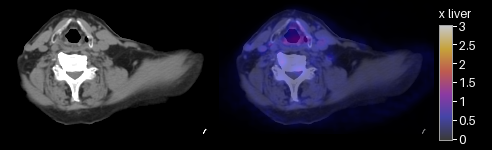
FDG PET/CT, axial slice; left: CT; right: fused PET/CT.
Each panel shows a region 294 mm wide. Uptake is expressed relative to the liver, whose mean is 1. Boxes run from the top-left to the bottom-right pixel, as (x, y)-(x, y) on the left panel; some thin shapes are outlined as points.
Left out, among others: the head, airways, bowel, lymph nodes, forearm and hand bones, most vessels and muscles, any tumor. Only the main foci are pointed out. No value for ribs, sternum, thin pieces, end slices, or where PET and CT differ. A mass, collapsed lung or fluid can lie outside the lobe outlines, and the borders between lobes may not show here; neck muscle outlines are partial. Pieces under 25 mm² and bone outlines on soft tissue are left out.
Level of the middle cervical spine.
[{"structure": "left paraspinal muscles (part)", "location": "(82, 80)-(102, 101)", "uptake": "about 0.3 x liver"}, {"structure": "right paraspinal muscles (part)", "location": "(48, 84)-(64, 100)", "uptake": "about 0.3 x liver"}, {"structure": "cervical vertebrae (parts of two levels)", "location": "(59, 53)-(85, 63) and outline (59, 57) (72, 66) (85, 58) (87, 69) (96, 68) (92, 78) (86, 78) (79, 84) (78, 100) (72, 100) (72, 90) (68, 82) (55, 77) (53, 67) (63, 69)"}]